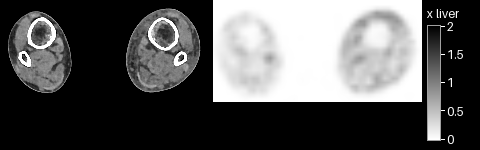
PET/CT with FDG, axial slice; left: CT; right: PET, darker meaning more uptake.
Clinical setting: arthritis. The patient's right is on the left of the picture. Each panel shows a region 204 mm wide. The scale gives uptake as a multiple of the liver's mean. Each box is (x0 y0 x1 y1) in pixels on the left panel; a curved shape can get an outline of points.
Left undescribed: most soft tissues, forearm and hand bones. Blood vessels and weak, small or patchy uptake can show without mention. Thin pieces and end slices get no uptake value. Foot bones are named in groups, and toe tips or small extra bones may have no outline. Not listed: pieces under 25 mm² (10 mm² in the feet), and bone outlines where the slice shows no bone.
Lower legs.
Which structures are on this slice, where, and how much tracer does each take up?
Structures:
- Left fibula: (173 52 186 64)
- Right fibula: (18 50 31 66)
- Left tibia: (149 16 178 49); mean uptake 0.1 times the liver's
- Right tibia: (27 16 55 48); mean uptake 0.1 times the liver's